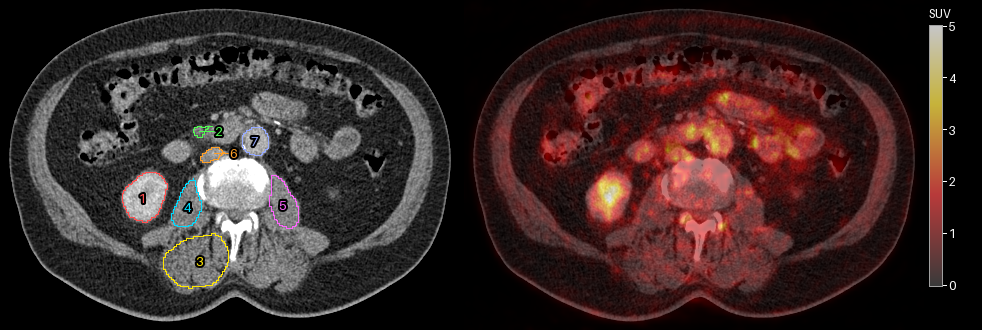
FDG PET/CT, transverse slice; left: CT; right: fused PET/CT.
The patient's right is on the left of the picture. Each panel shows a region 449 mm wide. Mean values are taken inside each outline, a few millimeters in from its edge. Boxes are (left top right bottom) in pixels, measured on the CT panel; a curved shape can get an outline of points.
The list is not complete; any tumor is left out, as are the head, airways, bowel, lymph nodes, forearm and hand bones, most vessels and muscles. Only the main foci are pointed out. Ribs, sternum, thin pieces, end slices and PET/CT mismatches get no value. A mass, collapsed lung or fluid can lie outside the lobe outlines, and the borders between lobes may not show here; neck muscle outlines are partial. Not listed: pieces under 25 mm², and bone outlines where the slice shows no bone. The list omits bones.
The slice passes through the abdomen.
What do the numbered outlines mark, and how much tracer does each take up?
1: right kidney, mean SUV 2.9
2: pancreas
3: right paraspinal muscles, mean SUV 0.8
4: right psoas muscle, mean SUV 1.0
5: left psoas muscle, mean SUV 1.0
6: IVC
7: aorta, mean SUV 2.4
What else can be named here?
Left paraspinal muscles: (242 235 304 286); mean SUV 0.8
On PET there is increased uptake at (140 186 152 203), in or next to the right kidney (peak above the display maximum of SUV 5).